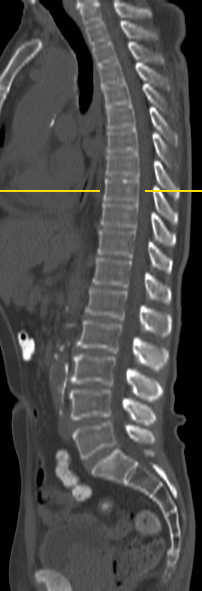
Sagittal CT along the spine; the yellow line, broken over the vertebra, marks the level of the next picture.
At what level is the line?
Level: T9.
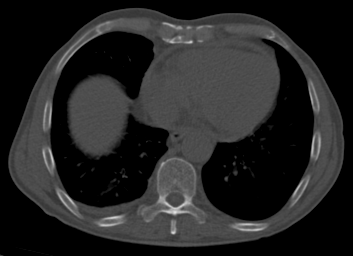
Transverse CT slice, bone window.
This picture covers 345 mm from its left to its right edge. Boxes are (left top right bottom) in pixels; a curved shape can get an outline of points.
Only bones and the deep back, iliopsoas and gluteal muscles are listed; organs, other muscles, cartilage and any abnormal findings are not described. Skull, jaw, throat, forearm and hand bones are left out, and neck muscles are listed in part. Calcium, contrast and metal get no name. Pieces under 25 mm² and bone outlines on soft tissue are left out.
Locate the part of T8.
At (170 218 176 232).
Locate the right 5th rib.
Outline 98,26 100,26 100,34 83,43 69,56 60,71 55,72 64,53 86,33.
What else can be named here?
Right 9th rib: (98 214 127 226) and (137 205 143 214)
Left 7th rib: (310 132 320 162)
Left 9th rib: (228 222 266 231)
Right 8th rib: (56 189 82 217)
Left 6th rib: (309 81 319 114)
Left deep back muscles: (178 216 223 237)
Right deep back muscles: (129 216 168 235)
Sternum: (167 34 193 43)
Left 8th rib: (289 176 308 208)
Left 5th rib: (266 30 288 48)
Right 6th rib: (43 101 51 131)
Right 7th rib: (43 147 54 175)
T9 vertebra: (141 158 206 223)